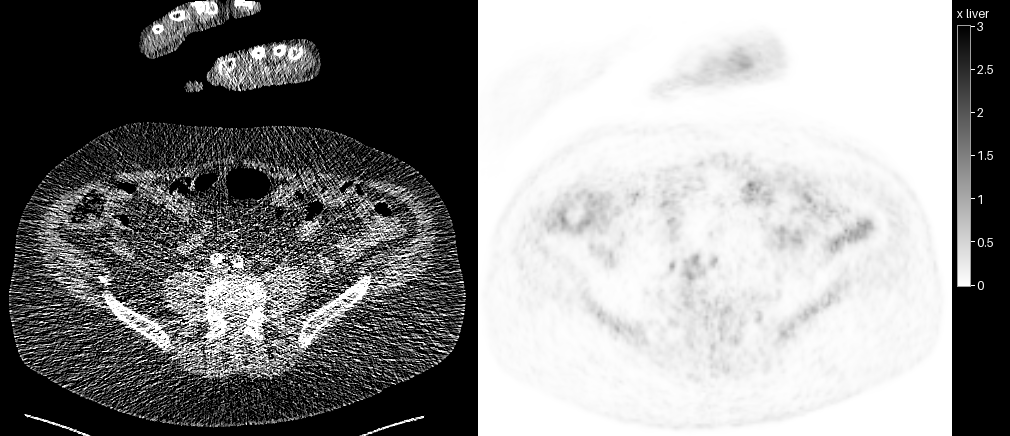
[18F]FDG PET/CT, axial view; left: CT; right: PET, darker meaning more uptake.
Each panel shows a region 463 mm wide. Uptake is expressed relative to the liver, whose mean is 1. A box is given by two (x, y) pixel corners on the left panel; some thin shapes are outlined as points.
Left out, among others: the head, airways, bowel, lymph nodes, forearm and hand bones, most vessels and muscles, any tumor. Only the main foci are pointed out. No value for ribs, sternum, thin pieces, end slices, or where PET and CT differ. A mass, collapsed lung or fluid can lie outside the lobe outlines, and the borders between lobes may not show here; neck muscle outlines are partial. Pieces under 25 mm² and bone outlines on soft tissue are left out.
Lower abdomen, at the iliac crests.
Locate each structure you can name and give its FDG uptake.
Left common iliac artery at (232, 255)-(244, 268). Right common iliac artery: (209, 252)-(222, 263). Left common iliac vein: (218, 264)-(228, 271). The right common iliac vein is at (204, 266)-(217, 277). The left deep back muscles are at (245, 338)-(294, 376), mean uptake 0.2 times the liver's. Right deep back muscles (175, 338)-(233, 376): mean uptake 0.2 times the liver's. Left psoas (268, 266)-(305, 308): mean uptake 0.2 times the liver's. The right psoas is at (164, 272)-(203, 314), mean uptake 0.2 times the liver's. The left ilium is at outline (366, 275) (370, 275) (366, 293) (328, 319) (309, 344) (301, 347) (298, 339) (304, 322), mean uptake 0.5 times the liver's. Right ilium outline (104, 292) (156, 322) (169, 338) (168, 349) (165, 351) (121, 320) (107, 306) (102, 296): mean uptake 0.5 times the liver's. Vertebrae (parts of two levels) (188, 278)-(266, 339) and (245, 327)-(254, 336) and (217, 329)-(223, 336): mean uptake 0.4 times the liver's.